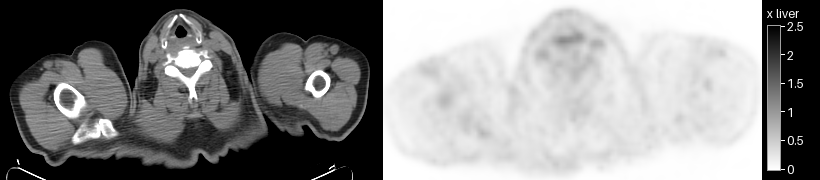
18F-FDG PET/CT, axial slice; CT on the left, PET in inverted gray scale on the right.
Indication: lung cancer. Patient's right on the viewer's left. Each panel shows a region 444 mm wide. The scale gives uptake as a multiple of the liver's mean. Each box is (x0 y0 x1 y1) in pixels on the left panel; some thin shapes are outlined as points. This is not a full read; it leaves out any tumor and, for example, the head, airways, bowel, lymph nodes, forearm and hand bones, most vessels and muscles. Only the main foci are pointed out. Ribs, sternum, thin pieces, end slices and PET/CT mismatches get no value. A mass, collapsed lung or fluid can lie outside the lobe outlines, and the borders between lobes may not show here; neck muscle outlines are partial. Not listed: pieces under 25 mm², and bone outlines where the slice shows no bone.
The slice passes through the middle of the neck.
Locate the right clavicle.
At (99 120 113 135).
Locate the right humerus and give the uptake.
At (54 83 84 117); mean uptake 0.5 times the liver's.
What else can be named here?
Right deep back muscles (part): (168 94 182 110)
Left humerus: (306 70 329 97); mean uptake 0.3 times the liver's
Left deep back muscles (part): (201 93 210 105)
Cervical vertebrae (parts of two levels): (165 50 207 67) and outline 206,60 210,64 199,70 194,83 196,98 192,97 190,101 190,91 186,83 165,69 172,66 189,79 and (199 65 210 72) and (166 72 174 75); mean uptake 0.6 times the liver's
Right scapula: (74 118 100 141)